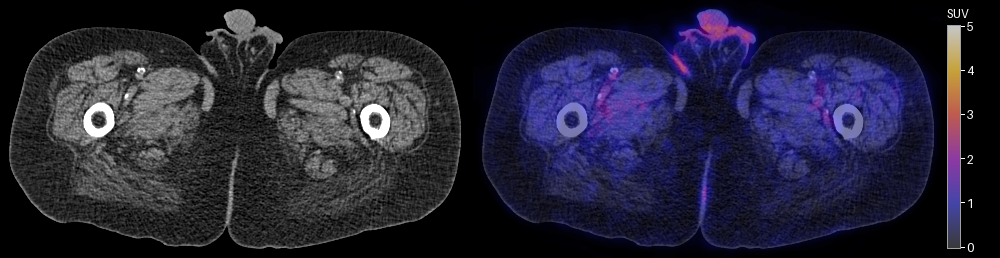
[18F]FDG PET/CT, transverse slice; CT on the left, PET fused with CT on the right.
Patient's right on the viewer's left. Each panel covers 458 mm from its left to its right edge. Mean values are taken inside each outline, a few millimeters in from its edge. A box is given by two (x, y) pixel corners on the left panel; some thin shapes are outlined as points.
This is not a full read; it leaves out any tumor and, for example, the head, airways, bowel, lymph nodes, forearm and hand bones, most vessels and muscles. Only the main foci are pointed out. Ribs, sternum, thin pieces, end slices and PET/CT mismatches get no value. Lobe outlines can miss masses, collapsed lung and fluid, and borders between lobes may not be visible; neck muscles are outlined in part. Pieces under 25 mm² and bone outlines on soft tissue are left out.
Upper thighs.
| Structure | Location | Uptake |
|---|---|---|
| left gluteus maximus | (301, 160)-(383, 213) | SUVmean 0.4 |
| right gluteus maximus | (81, 155)-(175, 208) | SUVmean 0.4 |
| left femur | (361, 104)-(390, 138) | SUVmean 0.7 |
| right femur | (83, 102)-(113, 137) | SUVmean 0.6 |